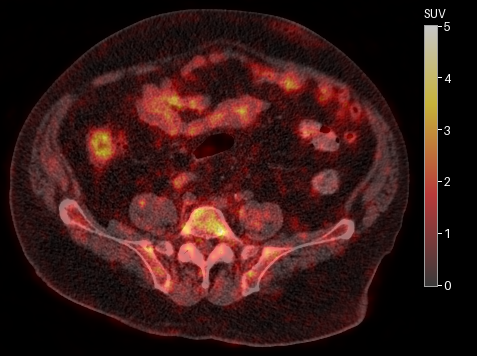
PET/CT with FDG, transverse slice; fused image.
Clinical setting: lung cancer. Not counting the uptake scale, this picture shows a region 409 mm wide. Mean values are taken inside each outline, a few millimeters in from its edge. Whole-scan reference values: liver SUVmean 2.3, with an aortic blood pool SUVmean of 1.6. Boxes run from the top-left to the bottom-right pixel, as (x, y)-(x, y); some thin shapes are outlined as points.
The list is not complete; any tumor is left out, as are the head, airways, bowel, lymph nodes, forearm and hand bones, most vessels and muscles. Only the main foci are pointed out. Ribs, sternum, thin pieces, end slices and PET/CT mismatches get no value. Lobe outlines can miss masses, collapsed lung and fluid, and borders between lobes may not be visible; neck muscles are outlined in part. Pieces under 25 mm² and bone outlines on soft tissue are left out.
Pelvic level.
[{"structure": "left iliac artery", "location": "(235, 190)-(253, 199)"}, {"structure": "right iliac artery", "location": "(174, 173)-(196, 187)"}, {"structure": "left iliac vein", "location": "(210, 196)-(228, 210)"}, {"structure": "right common iliac vein", "location": "(183, 193)-(194, 206)"}, {"structure": "left deep back muscles", "location": "(212, 268)-(237, 303)", "uptake": "SUVmean about 0.8"}, {"structure": "right deep back muscles", "location": "(172, 264)-(200, 303)", "uptake": "SUVmean about 0.9"}, {"structure": "left gluteus medius", "location": "(266, 240)-(345, 281)", "uptake": "SUVmean about 0.5"}, {"structure": "right gluteus medius", "location": "outline (69, 227) (102, 237) (131, 251) (145, 265) (148, 275) (140, 278) (117, 261) (103, 258) (72, 241) (67, 235)", "uptake": "SUVmean about 0.7"}, {"structure": "left psoas", "location": "(238, 200)-(280, 238)", "uptake": "SUVmean about 1.1"}, {"structure": "left iliacus", "location": "(269, 233)-(311, 244)"}, {"structure": "right psoas", "location": "(132, 194)-(174, 230)", "uptake": "SUVmean about 0.8"}, {"structure": "right iliacus", "location": "(104, 222)-(143, 238)", "uptake": "SUVmean about 0.8"}, {"structure": "left ilium", "location": "outline (344, 217) (354, 222) (353, 233) (348, 238) (300, 247) (278, 256) (260, 277) (259, 289) (248, 295) (241, 293) (241, 276) (258, 263) (264, 247) (285, 248) (309, 242) (330, 231)", "uptake": "SUVmean about 1.6"}, {"structure": "right ilium", "location": "outline (64, 197) (76, 200) (86, 218) (106, 233) (123, 239) (148, 240) (157, 261) (169, 274) (168, 292) (155, 287) (149, 268) (131, 247) (64, 222) (60, 216) (60, 202)", "uptake": "SUVmean about 1.6"}, {"structure": "sacrum", "location": "(155, 240)-(173, 255) and (241, 245)-(257, 259)"}, {"structure": "vertebra", "location": "(181, 207)-(239, 241) and outline (217, 247) (225, 251) (228, 263) (218, 261) (210, 267) (208, 286) (203, 287) (203, 270) (193, 261) (181, 259) (194, 248) (206, 260)", "uptake": "SUVmean about 2.7"}]